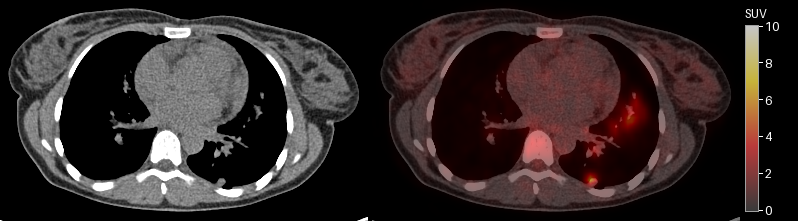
[18F]FDG PET/CT, axial slice; CT on the left, PET fused with CT on the right.
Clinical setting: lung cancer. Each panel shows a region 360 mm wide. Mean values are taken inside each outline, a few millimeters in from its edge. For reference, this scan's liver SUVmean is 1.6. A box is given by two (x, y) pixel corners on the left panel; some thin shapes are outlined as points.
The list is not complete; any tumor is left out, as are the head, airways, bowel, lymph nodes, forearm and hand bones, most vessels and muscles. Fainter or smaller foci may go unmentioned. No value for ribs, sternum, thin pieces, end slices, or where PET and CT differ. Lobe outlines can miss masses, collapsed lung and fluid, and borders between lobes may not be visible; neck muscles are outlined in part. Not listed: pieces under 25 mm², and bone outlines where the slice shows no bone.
The slice passes through the chest.
[{"structure": "left lower lobe", "location": "(188, 126)-(284, 188)", "uptake": "SUVmean about 0.7, below the liver"}, {"structure": "right lower lobe", "location": "(60, 87)-(156, 178)", "uptake": "SUVmean about 0.6, well below the liver"}, {"structure": "right middle lobe", "location": "(69, 32)-(167, 106)", "uptake": "SUVmean about 0.5, well below the liver"}, {"structure": "left upper lobe", "location": "(220, 35)-(285, 137)", "uptake": "SUVmean about 0.4, well below the liver"}, {"structure": "myocardium", "location": "(209, 72)-(241, 103)", "uptake": "SUVmean about 1.4, similar to the liver"}, {"structure": "left atrium", "location": "(153, 93)-(218, 126)", "uptake": "SUVmean about 1.1, below the liver"}, {"structure": "right atrium", "location": "(136, 49)-(172, 98)", "uptake": "SUVmean about 1.1, below the liver"}, {"structure": "right ventricle", "location": "(185, 44)-(232, 74)", "uptake": "SUVmean about 1.0, below the liver"}, {"structure": "aorta", "location": "(176, 67)-(196, 89) and (183, 133)-(204, 154)", "uptake": "SUVmean about 1.3, below the liver"}, {"structure": "left deep back muscles", "location": "(169, 179)-(210, 202)", "uptake": "SUVmean about 0.6"}, {"structure": "right deep back muscles", "location": "(122, 178)-(159, 200)", "uptake": "SUVmean about 0.7"}, {"structure": "sternum", "location": "(164, 27)-(191, 37)"}, {"structure": "vertebrae (parts of two levels)", "location": "(151, 131)-(180, 165) and (137, 169)-(193, 183) and (161, 183)-(165, 193)", "uptake": "SUVmean about 2.8"}, {"structure": "right ribs", "location": "(69, 49)-(88, 77) and (56, 99)-(61, 120) and (56, 139)-(62, 155) and (68, 166)-(79, 180) and (94, 183)-(113, 189)"}, {"structure": "left ribs", "location": "(268, 56)-(285, 85) and (286, 112)-(292, 132) and (276, 150)-(285, 169) and (256, 173)-(270, 189) and (216, 189)-(241, 195)"}]
A focus of increased uptake lies in the left lung field, in or next to the left lower lobe, at (213, 173)-(225, 185); peak SUV 6.1 in this picture. Focal uptake in the left lung field, in or next to the left upper lobe, at (238, 97)-(270, 134): peak SUV 4.6 in this picture. Focal uptake in the chest, left of the midline, next to the left lower lobe, at (219, 146)-(226, 154): peak SUV 3.2 in this picture.